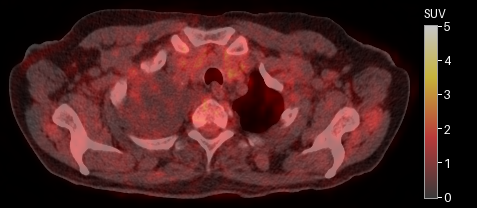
18F-FDG PET/CT, axial view; PET fused with CT.
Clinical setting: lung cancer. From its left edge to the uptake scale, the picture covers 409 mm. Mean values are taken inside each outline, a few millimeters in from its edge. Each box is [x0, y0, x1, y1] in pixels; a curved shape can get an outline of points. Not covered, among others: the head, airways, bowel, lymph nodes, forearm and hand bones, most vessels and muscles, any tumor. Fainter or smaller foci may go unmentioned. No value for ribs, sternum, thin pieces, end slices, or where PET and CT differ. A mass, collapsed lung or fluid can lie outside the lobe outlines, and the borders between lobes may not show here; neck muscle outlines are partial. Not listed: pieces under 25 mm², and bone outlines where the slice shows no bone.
The slice passes through the thoracic inlet.
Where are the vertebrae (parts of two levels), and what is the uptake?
At [193, 99, 226, 127] and outline 191,131 210,140 227,131 233,133 215,148 208,161 207,150 195,138 188,135 and [176, 142, 183, 147]; SUVmean 1.8.
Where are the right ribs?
At [140, 51, 164, 75] and [111, 83, 126, 106] and [131, 135, 177, 149].
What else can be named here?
Right scapula: outline 62,104 73,108 95,141 113,149 86,151 82,156 88,171 85,174 71,154 70,132 52,118; SUVmean 1.1
Left upper lobe: [234, 76, 281, 130]; SUVmean 0.6
Left clavicle: [227, 35, 249, 55]; SUVmean 1.3
Right thyroid lobe: [191, 54, 212, 82]; SUVmean 1.5
Right deep back muscles: [173, 142, 204, 169]; SUVmean 0.8
Left ribs: [259, 65, 283, 90] and [281, 108, 297, 126] and [249, 139, 255, 144]
Left scapula: outline 344,107 356,111 358,125 341,136 343,160 335,173 327,177 334,160 331,152 325,148 308,150 314,137; SUVmean 1.1
Right clavicle: [170, 34, 189, 52]
Left deep back muscles: [216, 144, 246, 170]; SUVmean 0.8
Sternum: [182, 28, 234, 45]
Left thyroid lobe: [213, 54, 236, 83]; SUVmean 1.7